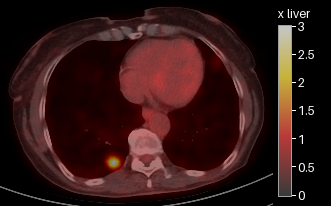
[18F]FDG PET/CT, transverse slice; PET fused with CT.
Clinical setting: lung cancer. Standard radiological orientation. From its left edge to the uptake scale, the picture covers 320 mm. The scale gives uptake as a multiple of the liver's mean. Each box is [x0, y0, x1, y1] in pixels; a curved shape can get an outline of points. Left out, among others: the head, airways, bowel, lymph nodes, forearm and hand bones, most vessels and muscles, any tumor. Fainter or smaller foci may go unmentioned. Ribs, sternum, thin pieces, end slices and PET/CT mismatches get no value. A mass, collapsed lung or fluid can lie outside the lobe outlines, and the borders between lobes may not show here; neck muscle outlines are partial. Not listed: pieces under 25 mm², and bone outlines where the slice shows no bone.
Chest.
The left lower lobe is at [163, 78, 238, 170], mean uptake 0.3 times the liver's. Right lower lobe [45, 90, 143, 177]: mean uptake 0.3 times the liver's. Right middle lobe, [48, 40, 134, 93], mean uptake 0.2 times the liver's. The left upper lobe is at [196, 40, 229, 86]. Myocardium: outline 182,39 194,44 200,53 203,79 192,99 175,105 170,101 188,94 197,80 198,63 191,48 180,44 172,51 167,66 157,81 156,89 152,78 167,49. Left atrium at [157, 91, 167, 101]. Right atrium, [119, 63, 151, 103], mean uptake 0.7 times the liver's. The left ventricle is at [157, 45, 197, 100], mean uptake 0.7 times the liver's. The right ventricle is at [130, 39, 176, 79], mean uptake 0.6 times the liver's. Aorta [149, 113, 170, 135]: mean uptake 0.7 times the liver's. Left deep back muscles at [153, 173, 188, 186]. Right deep back muscles, [109, 174, 145, 189], mean uptake 0.4 times the liver's. Sternum: [132, 32, 138, 37]. Vertebrae (parts of two levels): [129, 130, 161, 154] and [151, 157, 160, 163] and [133, 158, 142, 164] and [132, 163, 170, 177]. The right ribs are at [44, 60, 57, 83] and [40, 99, 44, 118] and [44, 129, 51, 150] and [59, 164, 74, 181] and [86, 179, 103, 184]. Left ribs: [203, 39, 224, 60] and [233, 78, 241, 96] and [240, 113, 243, 133] and [224, 152, 235, 167] and [186, 171, 203, 175].
Focal uptake in the right lung field, in or next to the right lower lobe, at [107, 156, 119, 168]: peak above 3 times the liver's mean, the top of the scale.